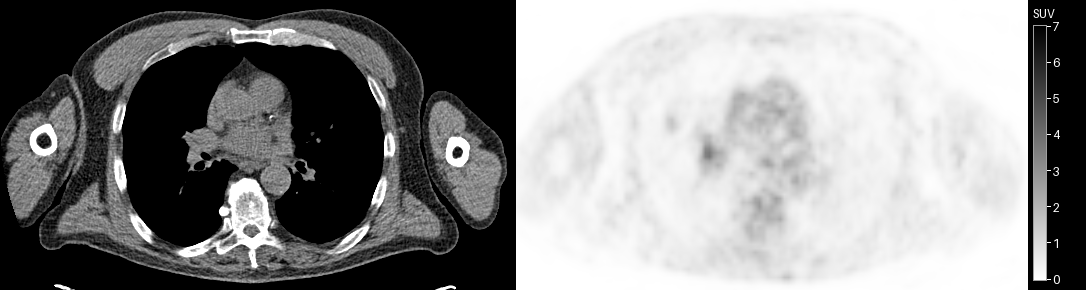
FDG PET/CT, transverse slice; left: CT; right: PET, darker meaning more uptake.
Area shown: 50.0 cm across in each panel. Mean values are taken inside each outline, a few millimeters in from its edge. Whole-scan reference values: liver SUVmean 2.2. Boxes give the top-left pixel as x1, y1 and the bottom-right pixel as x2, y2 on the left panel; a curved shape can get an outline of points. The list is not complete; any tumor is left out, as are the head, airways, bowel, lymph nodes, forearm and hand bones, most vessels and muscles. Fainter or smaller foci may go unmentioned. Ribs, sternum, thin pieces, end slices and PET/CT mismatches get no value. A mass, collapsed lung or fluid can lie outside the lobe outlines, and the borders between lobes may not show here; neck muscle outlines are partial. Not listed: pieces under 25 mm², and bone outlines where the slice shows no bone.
Chest.
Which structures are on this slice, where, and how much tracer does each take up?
| Structure | Location | Uptake |
|---|---|---|
| left lower lobe | x1=275 y1=161 x2=379 y2=243 | SUVmean about 0.5, well below the liver |
| right lower lobe | x1=127 y1=161 x2=236 y2=244 | SUVmean about 0.5, well below the liver |
| right middle lobe | x1=146 y1=108 x2=205 y2=166 | SUVmean about 0.7, well below the liver |
| left upper lobe | x1=238 y1=44 x2=384 y2=175 | SUVmean about 0.3, well below the liver |
| right upper lobe | x1=123 y1=47 x2=242 y2=176 | SUVmean about 0.3, well below the liver |
| left atrium | x1=226 y1=125 x2=270 y2=155 | SUVmean about 1.2, below the liver |
| right atrium | x1=208 y1=93 x2=216 y2=110 | - |
| aorta | x1=215 y1=91 x2=251 y2=121 and x1=260 y1=164 x2=291 y2=195 | SUVmean about 1.6, below the liver |
| junction of the right ventricular outflow tract and the main pulmonary artery | x1=249 y1=73 x2=282 y2=109 | SUVmean about 1.3, below the liver |
| pulmonary artery | x1=194 y1=147 x2=203 y2=155 | - |
| left deep back muscles | x1=258 y1=248 x2=303 y2=264 | SUVmean about 0.7 |
| right deep back muscles | x1=208 y1=247 x2=247 y2=266 | SUVmean about 1.2 |
| left humerus | x1=446 y1=137 x2=469 y2=166 | SUVmean about 0.4 |
| right humerus | x1=30 y1=124 x2=56 y2=156 | SUVmean about 0.6 |
| sternum | x1=231 y1=29 x2=273 y2=42 | - |
| vertebrae (parts of two levels) | x1=217 y1=179 x2=283 y2=253 and x1=249 y1=250 x2=256 y2=266 | SUVmean about 1.8 |
| right ribs | x1=144 y1=53 x2=157 y2=67 and x1=114 y1=105 x2=125 y2=132 and x1=115 y1=161 x2=125 y2=190 and x1=132 y1=216 x2=151 y2=243 and x1=222 y1=218 x2=231 y2=232 and x1=180 y1=239 x2=217 y2=255 | - |
| left ribs | x1=369 y1=77 x2=385 y2=109 and x1=385 y1=134 x2=393 y2=156 and x1=371 y1=179 x2=385 y2=209 and outline 363,227 367,227 367,229 353,246 340,252 328,252 333,250 349,234 | - |